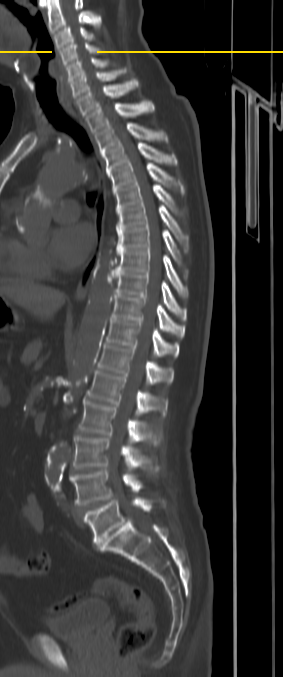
Sagittal CT along the spine; the yellow line, broken over the vertebra, marks the level of the next picture.
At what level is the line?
The line runs through the body of C4.
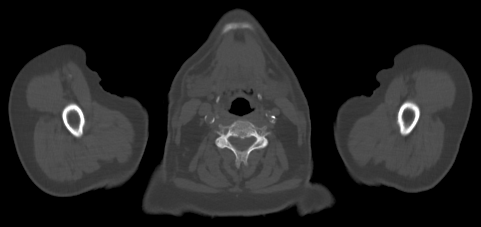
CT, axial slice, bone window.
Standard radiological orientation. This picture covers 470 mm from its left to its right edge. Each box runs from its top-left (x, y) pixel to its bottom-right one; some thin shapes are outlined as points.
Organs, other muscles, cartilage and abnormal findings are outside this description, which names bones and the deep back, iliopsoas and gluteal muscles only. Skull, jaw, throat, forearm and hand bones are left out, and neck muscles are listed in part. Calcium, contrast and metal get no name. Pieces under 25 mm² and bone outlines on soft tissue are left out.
Labeled structures:
C4: (215, 121) to (268, 167)
Left humerus: (397, 100) to (419, 135)
Right humerus: (62, 102) to (84, 137)